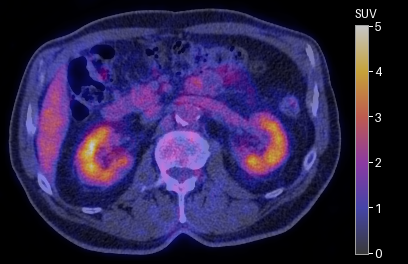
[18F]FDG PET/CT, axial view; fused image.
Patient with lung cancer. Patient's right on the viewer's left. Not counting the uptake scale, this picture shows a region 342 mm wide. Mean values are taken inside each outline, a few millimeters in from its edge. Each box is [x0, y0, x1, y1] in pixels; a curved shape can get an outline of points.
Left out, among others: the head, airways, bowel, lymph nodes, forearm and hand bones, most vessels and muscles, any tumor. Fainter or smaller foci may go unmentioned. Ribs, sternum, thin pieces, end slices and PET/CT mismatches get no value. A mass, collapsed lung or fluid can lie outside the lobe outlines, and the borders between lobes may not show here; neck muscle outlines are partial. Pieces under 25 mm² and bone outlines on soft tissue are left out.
The slice passes through the abdomen.
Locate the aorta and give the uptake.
At [175, 103, 197, 124]; mean SUV 1.6, below the liver.
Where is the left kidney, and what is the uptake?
At [232, 112, 287, 173]; mean SUV 3.1, above the liver.
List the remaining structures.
Right paraspinal muscles: [106, 194, 176, 236]; mean SUV 0.6
IVC: [140, 108, 157, 124]
Pancreas: [126, 85, 159, 111]; mean SUV 1.8, below the liver
Right ribs: [26, 105, 34, 133] and [38, 172, 51, 193] and [82, 208, 101, 213]
Vertebra: [155, 132, 208, 222]; mean SUV 1.6
Liver: [37, 66, 68, 182]; mean SUV 2.2
Right kidney: [75, 126, 133, 187]; mean SUV 3.2, above the liver
Right psoas muscle: [135, 151, 151, 180]; mean SUV 0.7
Left ribs: [312, 86, 318, 114] and [305, 149, 314, 168] and [266, 188, 282, 196]
Left paraspinal muscles: [188, 188, 254, 230]; mean SUV 0.7
Left psoas muscle: [209, 146, 224, 176]
Increased uptake in or close to the right kidney lies at [84, 139, 96, 157] and [87, 163, 93, 170]; highest among them: peak above the display maximum of SUV 5.